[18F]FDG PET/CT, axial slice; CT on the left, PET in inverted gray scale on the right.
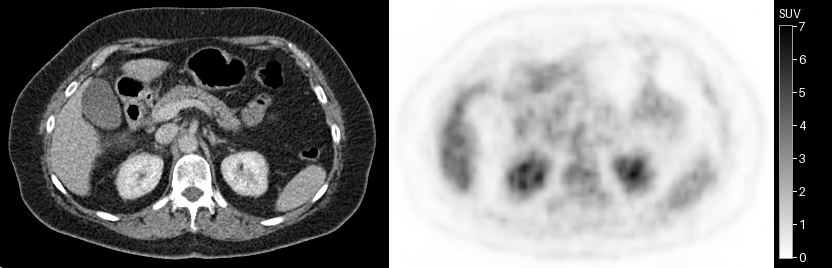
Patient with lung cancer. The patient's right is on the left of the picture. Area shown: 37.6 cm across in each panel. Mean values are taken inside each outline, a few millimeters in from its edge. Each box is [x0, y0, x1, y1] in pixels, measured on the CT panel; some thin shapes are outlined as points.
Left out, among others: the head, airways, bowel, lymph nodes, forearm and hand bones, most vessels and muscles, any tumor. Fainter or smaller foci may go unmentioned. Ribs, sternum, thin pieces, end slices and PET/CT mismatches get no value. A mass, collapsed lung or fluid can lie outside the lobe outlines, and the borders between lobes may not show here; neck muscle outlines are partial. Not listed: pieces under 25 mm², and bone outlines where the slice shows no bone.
Abdominal level.
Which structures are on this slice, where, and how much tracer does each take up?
Left adrenal gland: [208, 132, 225, 145]. Right adrenal gland: [154, 143, 162, 148]. Gallbladder [82, 78, 121, 128]: SUVmean 1.1. The left kidney is at [220, 152, 267, 196], SUVmean 4.0. Right kidney, [117, 154, 162, 197], SUVmean 4.4. The liver is at outline 89,78 81,91 82,116 108,140 113,141 114,135 127,132 135,144 119,147 114,142 106,148 96,158 90,174 90,194 80,196 68,190 54,171 51,141 57,115 69,97 and [120, 58, 172, 84] and [99, 68, 107, 73], SUVmean 2.9. The pancreas is at outline 176,86 193,86 221,100 238,118 239,130 220,127 210,106 196,97 185,97 153,110 157,101, SUVmean 1.6. Spleen, [274, 165, 326, 211], SUVmean 2.4. The stomach is at [186, 48, 249, 90] and [123, 75, 142, 93], SUVmean 0.5. The aorta is at [179, 135, 198, 153], SUVmean 2.8. Inferior vena cava, [156, 123, 178, 144], SUVmean 2.5. The portal and splenic vein is at [153, 98, 212, 122], SUVmean 2.3. The left deep back muscles are at [199, 211, 255, 239], SUVmean 1.0. Right deep back muscles [125, 211, 187, 236]: SUVmean 1.0. The vertebra is at [173, 155, 213, 222], SUVmean 3.0. The right ribs are at [65, 83, 76, 96] and [46, 117, 53, 131] and [53, 175, 65, 193] and [154, 196, 169, 208] and [97, 212, 118, 221]. Left ribs: [316, 86, 326, 102] and [333, 125, 339, 142] and [313, 185, 326, 201] and [214, 192, 225, 205] and [262, 218, 281, 225].
On PET there is increased uptake at [241, 166, 248, 178], in or next to the left kidney (peak SUV 6.7 in this picture). On PET there is increased uptake at [133, 165, 137, 171], in or next to the right kidney (peak SUV 6.1 in this picture).